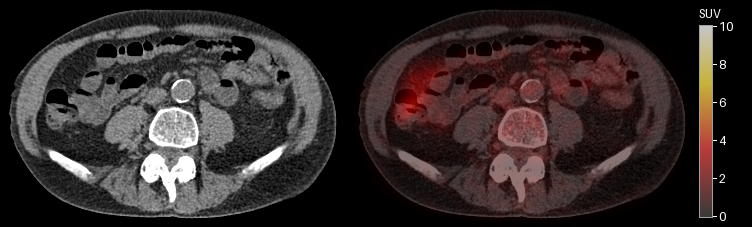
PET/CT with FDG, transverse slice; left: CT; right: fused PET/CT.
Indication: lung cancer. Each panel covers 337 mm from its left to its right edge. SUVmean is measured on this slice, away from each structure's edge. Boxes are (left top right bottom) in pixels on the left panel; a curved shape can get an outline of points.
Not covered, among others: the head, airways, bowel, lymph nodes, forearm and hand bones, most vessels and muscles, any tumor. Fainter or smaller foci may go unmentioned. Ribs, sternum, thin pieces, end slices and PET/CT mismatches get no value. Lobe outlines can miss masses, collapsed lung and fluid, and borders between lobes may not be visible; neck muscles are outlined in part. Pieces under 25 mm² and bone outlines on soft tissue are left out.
Lower abdomen, at the iliac crests.
The aorta is at (171 80 193 102), SUVmean 1.6. Inferior vena cava, (146 87 165 103), SUVmean 1.5. Left deep back muscles (179 174 236 211): SUVmean 0.6. Right deep back muscles (105 169 164 208): SUVmean 0.6. The left psoas is at (202 104 232 146), SUVmean 0.7. Right psoas (106 106 145 146): SUVmean 0.6. Left ilium: outline 285,143 286,148 275,160 256,173 246,176 242,173 245,167. The right ilium is at outline 48,149 61,153 63,157 89,170 87,179 76,176 60,165 49,156. Vertebrae (parts of two levels) (150 107 198 148) and (140 155 161 180) and (180 157 195 179) and (148 160 189 200): SUVmean 1.4.